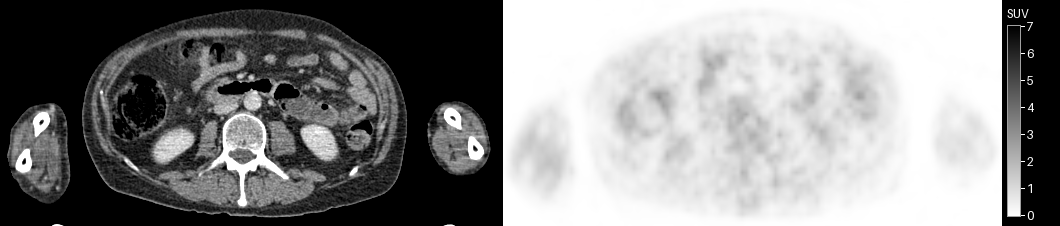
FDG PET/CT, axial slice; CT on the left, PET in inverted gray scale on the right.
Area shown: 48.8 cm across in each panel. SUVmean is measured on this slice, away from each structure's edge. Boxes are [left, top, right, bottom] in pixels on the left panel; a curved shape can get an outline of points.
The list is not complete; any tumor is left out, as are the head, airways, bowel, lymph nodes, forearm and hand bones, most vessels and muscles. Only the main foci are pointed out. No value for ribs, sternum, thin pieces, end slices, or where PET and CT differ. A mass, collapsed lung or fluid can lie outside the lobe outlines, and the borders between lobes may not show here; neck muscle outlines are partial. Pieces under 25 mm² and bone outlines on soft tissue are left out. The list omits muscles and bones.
The slice passes through the abdomen.
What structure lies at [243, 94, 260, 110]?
Aorta, SUVmean about 0.9.
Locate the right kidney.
At [154, 129, 194, 162].
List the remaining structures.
Inferior vena cava: [214, 100, 237, 114]; SUVmean about 1.4
Left kidney: [301, 124, 337, 160]